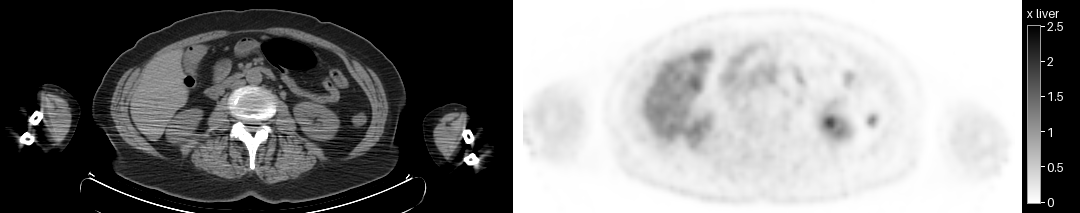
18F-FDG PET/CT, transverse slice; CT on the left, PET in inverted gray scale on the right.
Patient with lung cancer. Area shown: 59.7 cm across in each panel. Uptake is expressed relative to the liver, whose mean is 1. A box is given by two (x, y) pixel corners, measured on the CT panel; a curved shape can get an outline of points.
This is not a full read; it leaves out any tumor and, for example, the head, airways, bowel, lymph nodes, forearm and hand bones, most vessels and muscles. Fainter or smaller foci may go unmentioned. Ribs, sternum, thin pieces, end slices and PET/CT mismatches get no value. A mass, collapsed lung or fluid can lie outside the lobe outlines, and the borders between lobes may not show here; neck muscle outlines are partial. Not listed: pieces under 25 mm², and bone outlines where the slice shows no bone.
Abdomen.
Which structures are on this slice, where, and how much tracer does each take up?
Left kidney (293, 101)-(340, 140): mean uptake 0.8 times the liver's. Right kidney at (166, 108)-(202, 141). Liver, (130, 49)-(187, 140), here 1.0 times the whole liver's mean. Aorta: (246, 68)-(261, 84). Inferior vena cava at (232, 80)-(243, 86). Left deep back muscles, (258, 138)-(310, 181), mean uptake 0.2 times the liver's. The right deep back muscles are at (193, 140)-(246, 177), mean uptake 0.3 times the liver's. The left psoas is at (278, 103)-(293, 128). Right psoas (209, 98)-(226, 128): mean uptake 0.3 times the liver's. The vertebrae (parts of two levels) are at (231, 87)-(256, 103) and (255, 110)-(273, 118) and (230, 123)-(242, 136) and (263, 126)-(271, 131) and outline (240, 129) (252, 138) (262, 130) (266, 133) (266, 138) (255, 149) (252, 168) (247, 145) (238, 136).